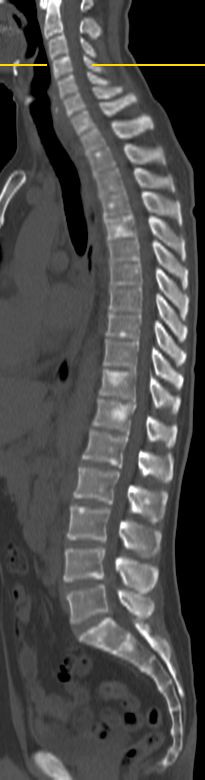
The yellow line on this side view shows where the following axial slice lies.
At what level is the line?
The slice is at C4.
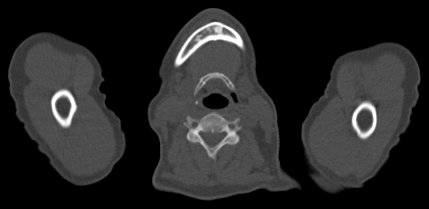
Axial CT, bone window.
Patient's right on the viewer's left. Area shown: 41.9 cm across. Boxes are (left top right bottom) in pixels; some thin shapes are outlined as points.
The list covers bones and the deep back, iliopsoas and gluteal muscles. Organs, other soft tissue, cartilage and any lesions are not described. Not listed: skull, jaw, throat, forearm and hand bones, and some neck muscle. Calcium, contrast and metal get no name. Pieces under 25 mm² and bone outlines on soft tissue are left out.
Structures:
- C4 vertebra: (184 113 240 158)
- Left humerus: (352 100 376 140)
- Right humerus: (51 88 76 128)